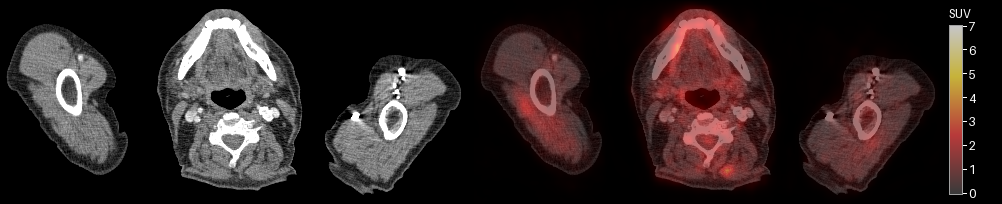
PET/CT with FDG, transverse slice; left: CT; right: fused PET/CT.
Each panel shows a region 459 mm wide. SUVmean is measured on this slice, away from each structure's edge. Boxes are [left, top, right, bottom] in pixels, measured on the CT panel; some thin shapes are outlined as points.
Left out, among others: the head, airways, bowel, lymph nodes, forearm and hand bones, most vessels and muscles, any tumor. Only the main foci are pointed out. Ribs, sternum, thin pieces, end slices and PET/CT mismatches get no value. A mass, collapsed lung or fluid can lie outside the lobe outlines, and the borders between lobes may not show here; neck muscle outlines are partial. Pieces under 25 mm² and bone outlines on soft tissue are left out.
Level of the middle cervical spine.
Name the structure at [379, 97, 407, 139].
Left humerus, mean SUV 1.2.
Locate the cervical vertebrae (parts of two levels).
At [224, 113, 237, 118] and outline 221,119 230,127 241,119 254,121 252,128 260,127 256,131 259,140 240,150 234,166 230,166 232,154 209,140 210,133 218,129.
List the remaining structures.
Right humerus: [56, 67, 81, 115]; mean SUV 1.0